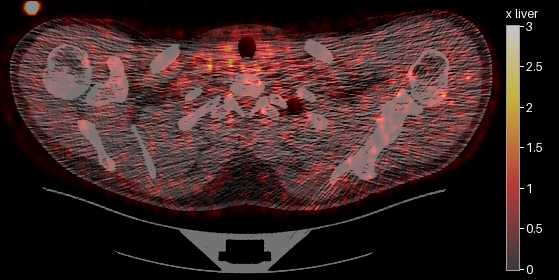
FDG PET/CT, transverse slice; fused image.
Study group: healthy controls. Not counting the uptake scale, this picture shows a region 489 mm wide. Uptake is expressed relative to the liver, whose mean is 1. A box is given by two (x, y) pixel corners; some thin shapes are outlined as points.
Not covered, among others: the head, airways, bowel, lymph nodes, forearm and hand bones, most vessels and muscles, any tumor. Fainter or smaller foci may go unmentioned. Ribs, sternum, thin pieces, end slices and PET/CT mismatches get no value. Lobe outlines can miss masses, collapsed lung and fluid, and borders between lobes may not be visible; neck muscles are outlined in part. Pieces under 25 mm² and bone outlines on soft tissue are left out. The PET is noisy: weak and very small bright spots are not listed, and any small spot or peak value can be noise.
The slice passes through the thoracic inlet.
| Structure | Location | Uptake |
|---|---|---|
| left upper lobe | (290, 100)-(298, 108) | - |
| left thyroid lobe | (256, 42)-(272, 60) | - |
| right thyroid lobe | (227, 41)-(238, 60) | - |
| left deep back muscles | (252, 118)-(286, 154) | mean uptake 0.3 times the liver's |
| right deep back muscles | (209, 116)-(242, 151) | mean uptake 0.3 times the liver's |
| left clavicle | (304, 41)-(333, 63) | mean uptake 0.3 times the liver's |
| right clavicle | (151, 45)-(179, 75) | mean uptake 0.2 times the liver's |
| left humerus | (406, 48)-(449, 106) | mean uptake 0.3 times the liver's |
| right humerus | (43, 44)-(93, 99) | mean uptake 0.2 times the liver's |
| left scapula | outline (401, 88) (406, 88) (410, 96) (423, 106) (422, 111) (403, 120) (401, 134) (379, 153) (374, 175) (361, 178) (348, 171) (331, 182) (333, 170) (370, 137) (380, 115) (379, 104) (392, 98) | mean uptake 0.3 times the liver's |
| right scapula | (81, 57)-(127, 106) and outline (81, 119) (95, 124) (105, 151) (115, 164) (114, 169) (100, 162) (95, 148) (80, 132) (76, 123) and (132, 128)-(154, 176) | mean uptake 0.4 times the liver's |
| vertebrae (parts of two levels) | (230, 73)-(263, 95) and (212, 98)-(237, 120) and (255, 98)-(279, 117) and (232, 104)-(243, 115) and (250, 107)-(256, 114) | mean uptake 0.6 times the liver's |
| right ribs | (186, 89)-(203, 100) and outline (216, 97) (221, 97) (221, 100) (212, 110) (190, 127) (180, 128) (178, 123) (181, 118) (195, 112) | - |
| left ribs | (297, 89)-(314, 100) and (268, 92)-(287, 107) and (309, 113)-(326, 128) | - |
Focal uptake beside the right arm, where the CT shows air, at (24, 1)-(40, 14): peak above 3 times the liver's mean, the top of the scale. Uptake in or beside an arm can be tracer in a vein, in tubing or on the skin.